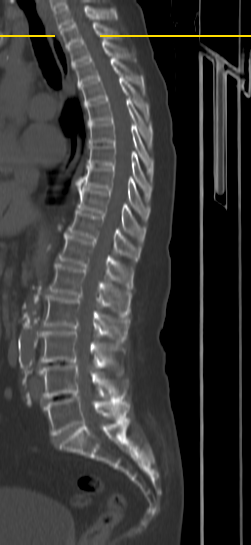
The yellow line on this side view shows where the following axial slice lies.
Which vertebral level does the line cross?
The line crosses the T2 vertebral body.
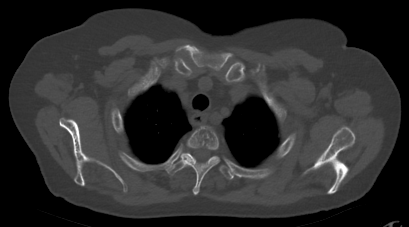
Axial CT, bone window.
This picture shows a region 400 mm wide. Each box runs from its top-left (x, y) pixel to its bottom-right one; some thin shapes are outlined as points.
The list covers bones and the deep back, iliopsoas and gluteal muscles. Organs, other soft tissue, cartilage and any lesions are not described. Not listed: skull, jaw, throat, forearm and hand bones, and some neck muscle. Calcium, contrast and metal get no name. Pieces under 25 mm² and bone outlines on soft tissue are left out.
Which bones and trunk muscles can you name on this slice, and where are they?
T2 vertebra: (187, 126) to (218, 150) and outline (216, 158) (219, 159) (218, 163) (204, 174) (198, 192) (195, 194) (193, 188) (197, 175) (187, 161) (193, 159) (197, 163) (205, 163). Part of T3: (168, 154) to (192, 174) and (219, 166) to (232, 179). The left 1st rib is at (263, 94) to (285, 122). The left 2nd rib is at (277, 136) to (293, 157). Left 3rd rib: outline (222, 157) (239, 168) (268, 170) (269, 172) (262, 177) (239, 176) (232, 173). Right 1st rib at outline (154, 68) (158, 70) (156, 80) (146, 90) (130, 98) (128, 92) (142, 82) (149, 71). The right 2nd rib is at (112, 110) to (123, 133). Right 3rd rib at outline (182, 144) (184, 148) (182, 154) (167, 169) (164, 166) (154, 170) (136, 170) (121, 156) (125, 154) (146, 165) (159, 165) (164, 164). The sternum is at (181, 45) to (232, 69). Left clavicle at (225, 61) to (245, 82). Right clavicle at (173, 56) to (192, 75). Left scapula at (312, 126) to (355, 193). Right scapula: outline (62, 117) (76, 121) (83, 150) (112, 168) (124, 185) (110, 170) (95, 162) (84, 164) (83, 185) (75, 181) (77, 168) (72, 139) (59, 123). Left deep back muscles at (204, 171) to (230, 192). The right deep back muscles are at (164, 168) to (194, 191).